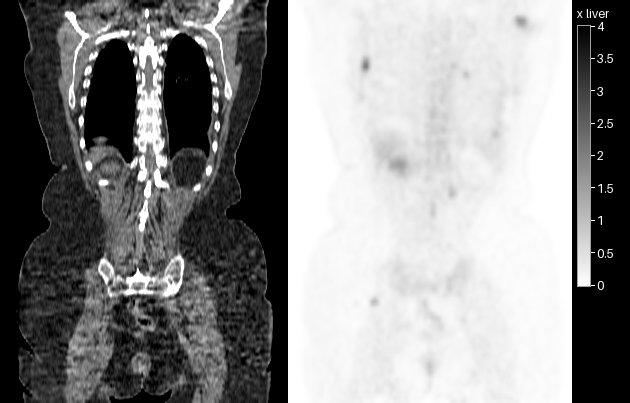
[18F]FDG PET/CT, coronal reformat; left: CT; right: PET, darker meaning more uptake.
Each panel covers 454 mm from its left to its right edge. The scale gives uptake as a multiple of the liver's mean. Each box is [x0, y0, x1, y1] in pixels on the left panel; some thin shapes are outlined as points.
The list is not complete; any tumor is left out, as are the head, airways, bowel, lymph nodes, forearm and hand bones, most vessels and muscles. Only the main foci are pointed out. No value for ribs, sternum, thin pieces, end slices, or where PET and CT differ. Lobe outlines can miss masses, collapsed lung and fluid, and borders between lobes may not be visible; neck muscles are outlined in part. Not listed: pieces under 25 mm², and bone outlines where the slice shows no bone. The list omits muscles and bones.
The plane lies in the back part of the trunk.
| Structure | Location | Uptake |
|---|---|---|
| liver | [89, 137, 108, 161] | - |
| left lower lobe | [164, 56, 211, 155] | mean uptake 0.3 times the liver's |
| right lower lobe | [85, 44, 135, 155] and [97, 131, 109, 133] | mean uptake 0.3 times the liver's |
| left upper lobe | [168, 34, 208, 71] | mean uptake 0.3 times the liver's |
| right upper lobe | [106, 41, 121, 46] | - |
There is a focus of increased uptake in the chest, right of the midline, next to the right scapula (peak uptake 2.0 times the liver's mean), at [75, 59, 80, 68]. A focus of increased uptake lies at the level of the lower neck or upper chest, 14 cm left of the midline, at [230, 19, 235, 24]; peak uptake 1.6 times the liver's mean.